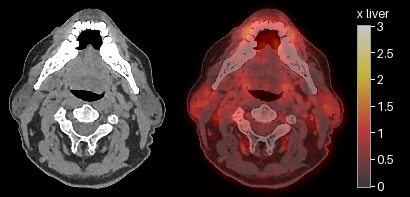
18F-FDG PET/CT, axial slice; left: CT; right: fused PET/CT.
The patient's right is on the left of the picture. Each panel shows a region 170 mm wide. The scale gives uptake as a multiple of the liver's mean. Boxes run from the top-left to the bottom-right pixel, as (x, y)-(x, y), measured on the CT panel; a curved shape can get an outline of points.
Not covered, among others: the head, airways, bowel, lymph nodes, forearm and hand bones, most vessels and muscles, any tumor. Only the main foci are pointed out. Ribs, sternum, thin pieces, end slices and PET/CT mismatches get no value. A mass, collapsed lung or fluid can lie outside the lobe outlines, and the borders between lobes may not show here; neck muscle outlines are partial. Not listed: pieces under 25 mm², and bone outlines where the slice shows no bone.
Level of the upper cervical spine.
Anatomy and uptake:
- Cervical vertebra: (76, 104)-(96, 122) and outline (59, 109) (61, 109) (63, 120) (69, 123) (78, 135) (78, 142) (73, 151) (70, 137) (59, 128) (59, 121) (53, 119) (53, 115) and (90, 126)-(112, 142)
Focal uptake at the level of the upper neck, over 4 cm in front of the spine, at (64, 27)-(73, 36): peak uptake 1.6 times the liver's mean. A focus of increased uptake lies at the level of the upper neck, over 4 cm in front of the spine, at (96, 40)-(100, 49); peak uptake 1.6 times the liver's mean.